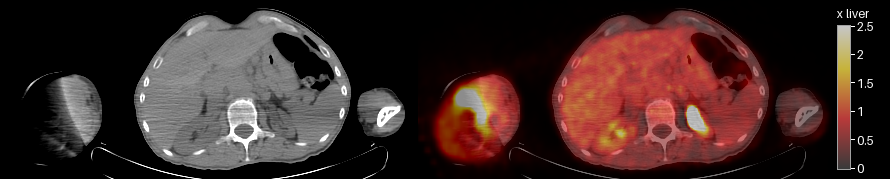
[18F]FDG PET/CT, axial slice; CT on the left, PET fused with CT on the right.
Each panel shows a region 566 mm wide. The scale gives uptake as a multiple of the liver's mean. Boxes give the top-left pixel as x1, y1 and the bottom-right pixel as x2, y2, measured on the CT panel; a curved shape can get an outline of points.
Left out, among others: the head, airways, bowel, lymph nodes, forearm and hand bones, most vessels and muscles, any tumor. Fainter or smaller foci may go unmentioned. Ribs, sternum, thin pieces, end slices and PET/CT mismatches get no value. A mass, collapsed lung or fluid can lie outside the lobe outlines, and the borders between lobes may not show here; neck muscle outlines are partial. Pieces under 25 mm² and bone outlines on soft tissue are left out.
Abdominal level.
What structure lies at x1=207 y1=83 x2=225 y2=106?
Inferior vena cava, mean uptake 0.9 times the liver's.
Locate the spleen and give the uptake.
At x1=292 y1=85 x2=337 y2=141; mean uptake 0.7 times the liver's.
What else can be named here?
Left ribs: x1=320 y1=47 x2=329 y2=56 and x1=335 y1=67 x2=340 y2=75 and x1=342 y1=86 x2=346 y2=94 and x1=340 y1=108 x2=343 y2=117 and x1=320 y1=134 x2=328 y2=141 and x1=296 y1=143 x2=305 y2=145
Left lower lobe: x1=307 y1=39 x2=314 y2=45
Left deep back muscles: x1=250 y1=138 x2=299 y2=159; mean uptake 0.5 times the liver's
Liver: x1=145 y1=27 x2=276 y2=148; here 1.0 times the whole liver's mean
Portal and splenic vein: x1=206 y1=74 x2=220 y2=81
Left humerus: x1=377 y1=106 x2=399 y2=126; mean uptake 0.2 times the liver's
Pancreas: x1=267 y1=80 x2=274 y2=87
Aorta: x1=228 y1=78 x2=251 y2=94; mean uptake 0.9 times the liver's
Right psoas: x1=221 y1=119 x2=225 y2=130
Right deep back muscles: x1=197 y1=145 x2=243 y2=164; mean uptake 0.5 times the liver's
Vertebra: outline 238,100 251,102 256,112 257,127 273,134 273,136 265,135 251,139 246,147 247,160 246,149 242,142 221,140 231,131 227,110; mean uptake 1.0 times the liver's
Right kidney: x1=175 y1=118 x2=206 y2=153; mean uptake 1.2 times the liver's
Right ribs: x1=154 y1=58 x2=161 y2=67 and x1=144 y1=78 x2=147 y2=86 and x1=140 y1=94 x2=143 y2=101 and x1=143 y1=121 x2=147 y2=131 and x1=164 y1=150 x2=171 y2=155 and x1=194 y1=150 x2=203 y2=154
Left kidney: x1=267 y1=101 x2=296 y2=141; mean uptake 1.7 times the liver's
Stomach: x1=262 y1=43 x2=296 y2=94; mean uptake 0.9 times the liver's
Left psoas: x1=260 y1=111 x2=265 y2=125
On PET there is increased uptake at x1=269 y1=106 x2=288 y2=131, in or next to the left kidney (peak above 2.5 times the liver's mean, the top of the scale). On PET there is increased uptake at x1=200 y1=131 x2=204 y2=135, in or next to the right kidney (peak uptake 2.2 times the liver's mean).
There is a focus of increased uptake at the level of the abdomen, 26 cm right of the midline (peak above 2.5 times the liver's mean, the top of the scale), at x1=37 y1=88 x2=68 y2=125.